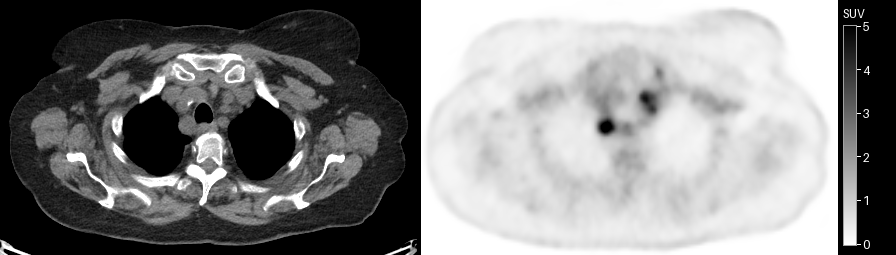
[18F]FDG PET/CT, axial view; left: CT; right: PET, darker meaning more uptake.
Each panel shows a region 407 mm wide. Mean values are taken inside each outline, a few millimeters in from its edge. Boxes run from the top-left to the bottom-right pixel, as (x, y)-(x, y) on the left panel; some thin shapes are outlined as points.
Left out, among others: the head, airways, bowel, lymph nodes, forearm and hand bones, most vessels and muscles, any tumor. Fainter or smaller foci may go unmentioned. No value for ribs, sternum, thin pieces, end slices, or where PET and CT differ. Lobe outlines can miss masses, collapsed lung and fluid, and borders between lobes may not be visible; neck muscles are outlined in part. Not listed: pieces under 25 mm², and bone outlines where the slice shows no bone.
Lower neck and top of the chest.
On this slice:
- Left upper lobe: (229, 100)-(293, 179); SUVmean 0.3
- Right upper lobe: (123, 97)-(188, 173); SUVmean 0.5
- Left thyroid lobe: (209, 85)-(217, 95)
- Left deep back muscles: (211, 180)-(238, 203); SUVmean 0.8
- Right deep back muscles: (173, 180)-(201, 203); SUVmean 1.1
- Left clavicle: (225, 63)-(245, 82); SUVmean 2.0
- Right clavicle: (170, 62)-(193, 80); SUVmean 1.3
- Left scapula: outline (330, 154) (342, 155) (344, 158) (340, 162) (329, 163) (322, 176) (307, 187) (303, 194) (307, 205) (299, 208) (289, 199) (267, 204) (274, 195) (285, 196) (307, 187) (321, 174)
- Right scapula: outline (76, 152) (85, 155) (91, 173) (103, 182) (110, 186) (135, 188) (148, 201) (132, 192) (124, 192) (114, 195) (111, 206) (103, 205) (100, 201) (107, 195) (105, 188) (90, 175) (82, 162) (67, 158) (69, 153)
- Sternum: (180, 54)-(237, 71)
- Vertebrae (parts of three levels): (197, 132)-(222, 142) and (190, 145)-(225, 203) and (178, 180)-(188, 188); SUVmean 1.6
- Right ribs: (140, 78)-(163, 104) and (113, 118)-(121, 136) and (114, 146)-(125, 162) and (138, 177)-(178, 186)
- Left ribs: (258, 83)-(277, 108) and (294, 122)-(303, 140) and (288, 153)-(301, 171) and (241, 185)-(262, 192)
A focus of increased uptake lies in the chest, right of the midline, next to the right upper lobe, at (179, 120)-(192, 133); peak above SUV 5, the top of the scale. There is a focus of increased uptake in the lower neck or upper chest, near the midline (peak SUV 4.7 in this picture), at (221, 94)-(228, 103).